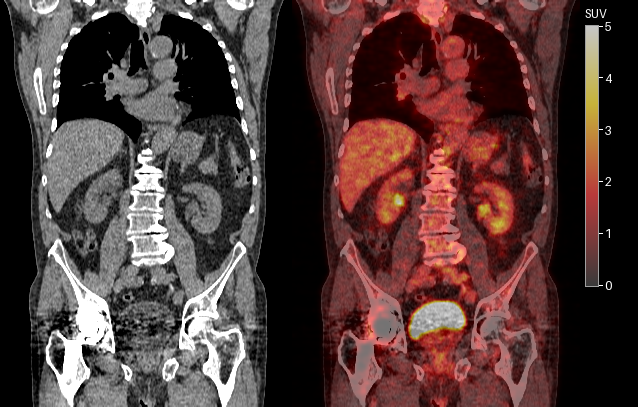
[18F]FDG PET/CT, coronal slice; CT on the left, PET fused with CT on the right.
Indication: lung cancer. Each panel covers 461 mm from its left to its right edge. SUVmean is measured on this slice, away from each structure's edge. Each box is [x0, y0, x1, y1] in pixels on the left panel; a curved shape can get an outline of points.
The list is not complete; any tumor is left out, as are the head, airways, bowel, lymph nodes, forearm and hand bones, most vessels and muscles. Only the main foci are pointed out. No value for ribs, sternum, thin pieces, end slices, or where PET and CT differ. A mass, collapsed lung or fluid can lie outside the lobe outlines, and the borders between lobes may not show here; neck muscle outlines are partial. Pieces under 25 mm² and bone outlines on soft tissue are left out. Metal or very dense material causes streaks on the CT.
The plane lies in the middle of the trunk.
Structures:
Right adrenal gland: [119, 148, 125, 153]
Urinary bladder: [128, 311, 171, 327] and [131, 334, 139, 344]; peak above SUV 5, the top of the scale
Left kidney: [182, 182, 222, 232]; SUVmean 2.4
Right kidney: [84, 169, 121, 222]; SUVmean 2.0
Liver: [47, 120, 123, 211]; SUVmean 2.1
Left lower lobe: outline 221,96 231,96 232,98 234,98 235,99 236,110 238,111 238,117 239,118 239,121 239,120 237,119 237,118 235,117 234,115 231,115 230,113 228,113 228,111 227,110 226,112 225,112 224,110 207,110 208,108 207,106 205,106 204,107 205,110 204,110 203,112 201,112 200,113 196,113 195,115 192,115 191,117 189,117 190,114 195,114 197,112 198,109 199,109 200,111 201,109 203,109 206,103 208,102 209,99 213,99 214,98 220,98; SUVmean 0.4
Right lower lobe: outline 109,101 118,101 124,117 133,118 138,122 139,130 134,140 122,127 102,115 83,113 85,112 84,108 80,110 76,108 73,111 75,119 63,121 57,127 58,105 66,105 67,103 102,103 103,105; SUVmean 0.5
Right middle lobe: [73, 94, 108, 104]
Left upper lobe: [159, 15, 234, 110]; SUVmean 0.5
Right upper lobe: [58, 15, 138, 104]; SUVmean 0.5
Pancreas: [200, 158, 217, 173]; SUVmean 1.2
Stomach: [171, 131, 203, 162]; SUVmean 1.9
Left atrium: [131, 92, 175, 119]; SUVmean 1.6
Aorta: [151, 128, 175, 153] and [150, 38, 172, 57]; SUVmean 1.6
Left iliac artery: [165, 272, 175, 282] and [176, 289, 183, 293]
Right iliac artery: [124, 278, 142, 286]; SUVmean 1.4
Left iliac vein: [150, 266, 165, 282] and [173, 293, 182, 303]; SUVmean 1.8
Right iliac vein: [113, 264, 137, 292]; SUVmean 1.6
Portal and splenic vein: [198, 161, 203, 168]
Pulmonary artery: [109, 79, 145, 95] and [155, 64, 172, 78]; SUVmean 1.5
Left gluteus medius: [236, 257, 252, 320]; SUVmean 0.8
Right gluteus medius: [37, 259, 61, 331]; SUVmean 0.7
Left gluteus minimus: [218, 274, 234, 323]; SUVmean 0.6
Right gluteus minimus: [58, 270, 76, 310]; SUVmean 0.8
Left iliopsoas: outline 167,197 170,197 172,201 172,211 175,218 191,240 194,267 198,278 202,279 207,272 213,270 225,258 228,251 231,251 230,260 224,271 210,286 195,295 189,295 185,292 173,263 175,246 169,239 168,227 164,220 164,203; SUVmean 0.8
Right iliopsoas: outline 123,195 126,195 127,202 123,208 125,226 123,227 123,247 120,260 116,275 112,279 107,292 103,295 98,295 76,277 70,267 70,263 74,264 81,274 85,272 98,273 102,242 110,221 117,215 120,199; SUVmean 0.8
Left ilium and acetabulum: outline 237,242 241,242 245,250 231,268 224,281 224,286 217,296 215,302 217,318 200,320 194,323 189,328 189,335 194,341 193,348 191,350 179,348 180,328 185,302 205,291 220,277 231,260 232,249; SUVmean 1.1
Left ischium: [162, 358, 177, 380]; SUVmean 1.0
Right hip bone: outline 56,238 59,238 61,242 64,258 75,277 92,293 97,294 104,300 109,315 109,323 111,324 114,352 109,350 103,352 99,346 99,341 93,340 98,333 94,323 77,322 76,315 79,302 77,301 76,291 61,264 49,252; SUVmean 0.8
Right inferior pubic (ischiopubic) ramus and ischium: [121, 364, 131, 380]
Left clavicle: [185, 0, 194, 3]
Right clavicle: [83, 0, 93, 5]
Left femur: [188, 317, 244, 406]; SUVmean 0.6
Right femur: [46, 317, 98, 406]; SUVmean 0.5
Left humerus: [226, 0, 252, 10]; SUVmean 0.5
Right humerus: [29, 0, 58, 14]; SUVmean 0.5
Right scapula: [34, 68, 45, 113]; SUVmean 0.9
Vertebrae (parts of 8 levels): [121, 0, 159, 10] and [131, 11, 149, 25] and [146, 169, 151, 172] and [137, 174, 159, 190] and [131, 191, 160, 211] and [130, 214, 161, 232] and [132, 234, 163, 254] and [141, 259, 163, 263]; SUVmean 1.9
Right ribs: [92, 11, 106, 18] and [70, 28, 79, 35] and [61, 43, 67, 50] and [56, 56, 62, 63] and [54, 69, 59, 76] and [53, 81, 59, 89] and [52, 94, 58, 106] and [51, 118, 55, 130] and [46, 144, 50, 157] and [42, 174, 45, 185] and [46, 208, 50, 217]
Left ribs: [179, 13, 191, 20] and [203, 24, 211, 31] and [218, 41, 224, 48] and [225, 53, 230, 61] and [228, 66, 234, 72] and [231, 79, 236, 87] and [236, 98, 242, 110] and [241, 120, 246, 134] and [251, 148, 254, 158] and [253, 176, 255, 183] and [250, 204, 253, 211]
On PET there is increased uptake at [118, 302, 171, 337], in or next to the urinary bladder (peak above SUV 5, the top of the scale). On PET there is increased uptake at [103, 195, 109, 203], in or next to the right kidney (peak SUV 4.9 in this picture).